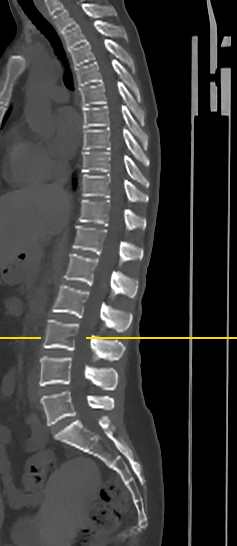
Sagittal CT along the spine; the yellow line, broken over the vertebra, marks the level of the next picture.
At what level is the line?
Level: L3.
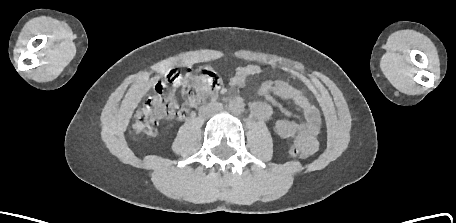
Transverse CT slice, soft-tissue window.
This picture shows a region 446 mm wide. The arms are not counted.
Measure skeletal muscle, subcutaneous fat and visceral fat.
Subcutaneous fat: 142 cm², mean density -104 HU
Skeletal muscle: 119 cm², mean density 37 HU
Visceral fat: 48 cm²